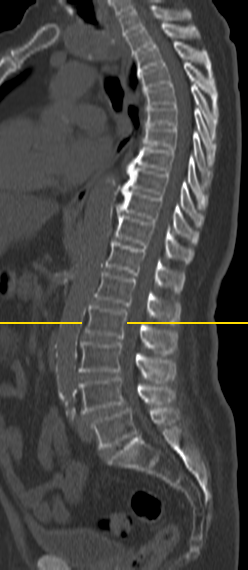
The yellow line on this side view shows where the following axial slice lies.
The line crosses the L2 vertebral body.
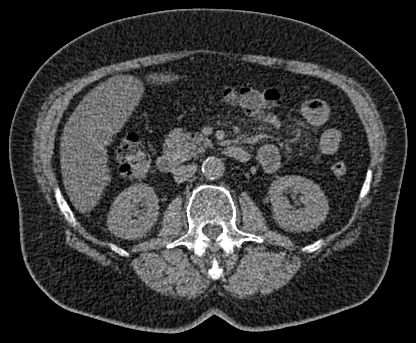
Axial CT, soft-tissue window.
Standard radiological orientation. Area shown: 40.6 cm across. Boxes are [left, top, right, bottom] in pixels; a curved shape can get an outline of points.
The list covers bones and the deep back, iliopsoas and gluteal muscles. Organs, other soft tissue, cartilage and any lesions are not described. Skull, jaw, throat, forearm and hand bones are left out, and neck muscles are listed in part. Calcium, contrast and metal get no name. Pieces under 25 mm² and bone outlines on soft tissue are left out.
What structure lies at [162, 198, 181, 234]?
Right psoas.
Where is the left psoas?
At [240, 194, 264, 230].
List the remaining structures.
Right deep back muscles: [138, 249, 207, 294]
Left deep back muscles: [225, 243, 291, 294]
Part of L1: [209, 262, 221, 278] and [198, 242, 205, 253] and [220, 242, 227, 250]
L2 vertebra: [168, 185, 262, 250]
Right ribs: [56, 188, 71, 220] and [111, 243, 124, 254]
Left ribs: [363, 176, 369, 194] and [308, 238, 320, 250]